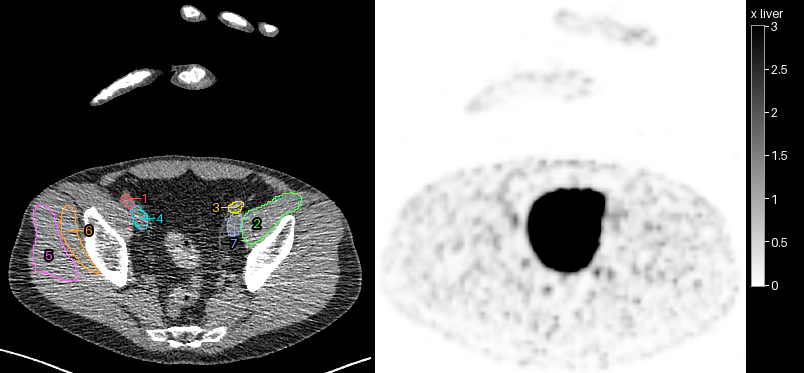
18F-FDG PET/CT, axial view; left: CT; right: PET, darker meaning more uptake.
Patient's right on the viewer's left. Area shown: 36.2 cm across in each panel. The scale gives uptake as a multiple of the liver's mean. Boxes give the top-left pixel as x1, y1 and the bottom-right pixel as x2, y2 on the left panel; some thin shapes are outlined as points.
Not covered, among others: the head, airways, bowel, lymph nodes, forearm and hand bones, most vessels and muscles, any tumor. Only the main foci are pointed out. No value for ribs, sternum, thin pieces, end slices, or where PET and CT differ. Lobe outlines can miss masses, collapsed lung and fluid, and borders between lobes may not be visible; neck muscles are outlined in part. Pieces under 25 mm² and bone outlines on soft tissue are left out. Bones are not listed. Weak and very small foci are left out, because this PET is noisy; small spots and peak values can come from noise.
Pelvis.
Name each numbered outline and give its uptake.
1: right iliac artery
2: left iliopsoas, mean uptake 0.3 times the liver's
3: left iliac artery
4: right iliac vein, mean uptake 1.2 times the liver's
5: right gluteus medius, mean uptake 0.2 times the liver's
6: right gluteus minimus, mean uptake 0.2 times the liver's
7: left iliac vein
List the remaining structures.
Left gluteus maximus: outline 332,275 329,297 314,311 234,345 225,341 228,333 256,313 289,301; mean uptake 0.2 times the liver's
Right gluteus maximus: outline 35,272 70,282 85,292 106,299 131,316 149,341 146,345 139,345 112,326 65,308 39,288; mean uptake 0.2 times the liver's
Left gluteus medius: x1=264 y1=210 x2=338 y2=300; mean uptake 0.3 times the liver's
Left gluteus minimus: outline 309,215 314,216 314,224 308,249 291,269 276,275 293,249 299,224; mean uptake 0.3 times the liver's
Right iliopsoas: x1=78 y1=187 x2=131 y2=235; mean uptake 0.3 times the liver's
Further areas of uptake in the abdomen or pelvis: x1=152 y1=188 x2=229 y2=272; peak over 3 x liver, where the scale ends.